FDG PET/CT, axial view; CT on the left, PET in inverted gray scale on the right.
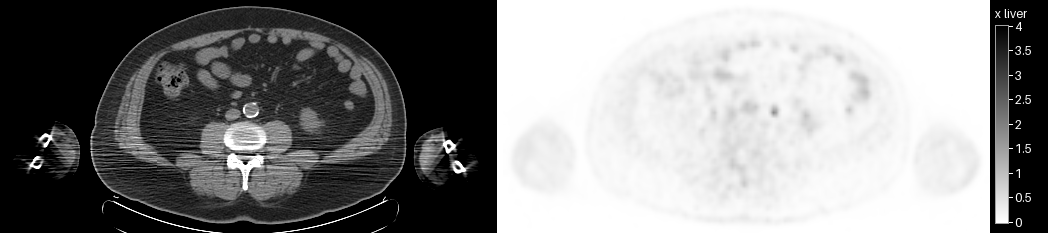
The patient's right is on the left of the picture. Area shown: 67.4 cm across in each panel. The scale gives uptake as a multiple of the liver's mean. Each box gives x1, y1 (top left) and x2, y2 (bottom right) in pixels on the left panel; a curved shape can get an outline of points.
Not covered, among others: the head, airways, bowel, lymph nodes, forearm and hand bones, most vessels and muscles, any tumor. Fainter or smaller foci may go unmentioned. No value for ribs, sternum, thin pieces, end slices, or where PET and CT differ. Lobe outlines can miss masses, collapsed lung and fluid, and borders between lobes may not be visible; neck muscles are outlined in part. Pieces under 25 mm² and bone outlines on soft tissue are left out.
Abdominal level.
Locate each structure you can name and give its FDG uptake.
| Structure | Location | Uptake |
|---|---|---|
| left kidney | x1=301 y1=108 x2=318 y2=128 | - |
| aorta | x1=243 y1=103 x2=258 y2=117 | mean uptake 0.7 times the liver's |
| inferior vena cava | x1=225 y1=108 x2=239 y2=119 | - |
| left deep back muscles | x1=251 y1=162 x2=299 y2=199 | mean uptake 0.3 times the liver's |
| right deep back muscles | x1=191 y1=165 x2=240 y2=198 | mean uptake 0.3 times the liver's |
| left psoas | x1=266 y1=121 x2=290 y2=151 | mean uptake 0.3 times the liver's |
| right psoas | x1=201 y1=123 x2=224 y2=154 | mean uptake 0.3 times the liver's |
| vertebrae (parts of two levels) | x1=258 y1=137 x2=265 y2=143 and x1=225 y1=138 x2=257 y2=149 and x1=227 y1=154 x2=235 y2=167 and x1=256 y1=155 x2=262 y2=163 and outline 234,158 244,165 253,159 259,162 259,166 253,166 248,171 246,189 243,188 242,171 238,167 231,167 231,160 | - |